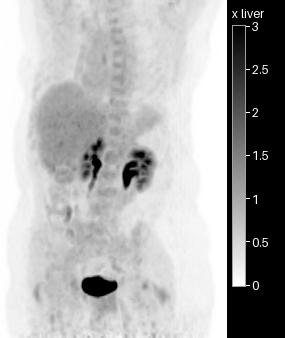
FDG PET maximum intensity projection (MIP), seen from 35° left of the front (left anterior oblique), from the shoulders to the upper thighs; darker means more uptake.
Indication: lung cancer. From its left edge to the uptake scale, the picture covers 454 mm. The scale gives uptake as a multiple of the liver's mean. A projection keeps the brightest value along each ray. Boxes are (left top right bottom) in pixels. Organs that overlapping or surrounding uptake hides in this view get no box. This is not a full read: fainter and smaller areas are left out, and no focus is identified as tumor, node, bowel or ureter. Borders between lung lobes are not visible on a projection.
[{"structure": "liver", "location": "(34 82 117 175)", "uptake": "projected value about 1.1 x the liver's mean"}, {"structure": "spleen", "location": "(126 104 163 140)", "uptake": "projected value about 0.8 x the liver's mean"}, {"structure": "right kidney", "location": "(71 135 107 185)", "uptake": "peak above 3 times the liver's mean, the top of the scale"}, {"structure": "left kidney", "location": "(122 144 159 195)", "uptake": "peak above 3 times the liver's mean, the top of the scale"}, {"structure": "urinary bladder", "location": "(79 274 119 298)", "uptake": "peak above 3 times the liver's mean, the top of the scale"}]